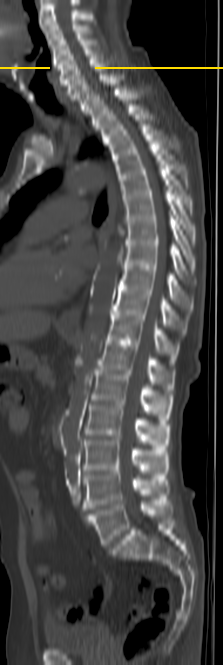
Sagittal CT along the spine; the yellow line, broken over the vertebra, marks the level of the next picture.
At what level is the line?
The slice is at C5.
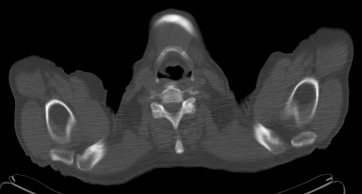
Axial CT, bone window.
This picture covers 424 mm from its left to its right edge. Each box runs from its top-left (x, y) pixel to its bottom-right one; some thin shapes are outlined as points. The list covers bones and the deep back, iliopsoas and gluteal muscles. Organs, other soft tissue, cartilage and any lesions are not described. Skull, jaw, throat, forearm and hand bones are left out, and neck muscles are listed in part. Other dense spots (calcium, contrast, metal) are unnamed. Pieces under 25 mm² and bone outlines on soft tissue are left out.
C5 at outline (171, 83) (181, 91) (192, 87) (192, 91) (198, 92) (185, 91) (181, 97) (169, 102) (159, 95) (150, 98) (151, 91) (161, 93). The part of C6 is at outline (189, 98) (194, 98) (194, 111) (183, 114) (176, 129) (166, 117) (154, 117) (152, 114) (152, 103) (161, 105) (168, 113) (174, 115) and (175, 98) to (181, 102). Part of C7 at (175, 140) to (182, 153). The left clavicle is at (254, 123) to (282, 151). The right clavicle is at (77, 141) to (104, 168). Left humerus at (284, 76) to (318, 127). Right humerus at (45, 98) to (75, 145). Left scapula: (292, 128) to (315, 146). Right scapula: (50, 145) to (73, 164). The left paraspinal muscles (part) are at (182, 119) to (201, 143). Right paraspinal muscles (part): (150, 122) to (169, 143).